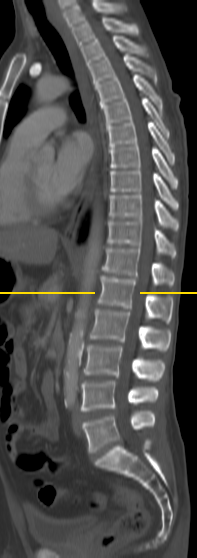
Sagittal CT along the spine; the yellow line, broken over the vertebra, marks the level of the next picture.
The line runs through the body of L1.
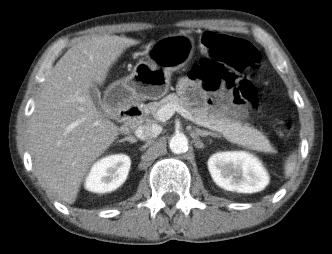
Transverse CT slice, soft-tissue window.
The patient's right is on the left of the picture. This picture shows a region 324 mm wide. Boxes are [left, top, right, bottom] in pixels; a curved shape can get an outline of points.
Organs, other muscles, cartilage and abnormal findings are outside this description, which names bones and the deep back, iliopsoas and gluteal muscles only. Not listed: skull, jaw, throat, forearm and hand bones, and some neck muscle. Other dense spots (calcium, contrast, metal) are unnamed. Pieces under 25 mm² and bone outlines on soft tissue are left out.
[{"structure": "L1", "location": "[145, 159, 204, 218]"}, {"structure": "left rib 8", "location": "[279, 61, 287, 71]"}, {"structure": "left rib 9", "location": "[294, 92, 302, 107]"}, {"structure": "left rib 10", "location": "[302, 141, 307, 158]"}, {"structure": "left rib 11", "location": "[273, 190, 284, 201]"}, {"structure": "left rib 12", "location": "[228, 204, 248, 209]"}, {"structure": "right rib 9", "location": "[25, 101, 33, 115]"}, {"structure": "right rib 10", "location": "[25, 153, 30, 171]"}, {"structure": "right rib 11", "location": "[55, 202, 68, 214]"}, {"structure": "right rib 12", "location": "[100, 210, 119, 217]"}, {"structure": "left paraspinal muscles", "location": "[177, 207, 259, 235]"}, {"structure": "right paraspinal muscles", "location": "[85, 210, 167, 237]"}, {"structure": "left psoas muscle", "location": "[194, 175, 201, 191]"}, {"structure": "right psoas muscle", "location": "[139, 181, 147, 194]"}]